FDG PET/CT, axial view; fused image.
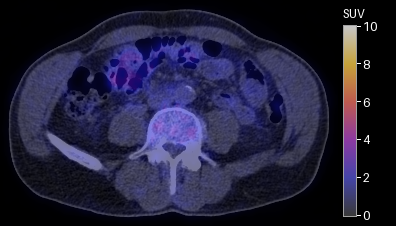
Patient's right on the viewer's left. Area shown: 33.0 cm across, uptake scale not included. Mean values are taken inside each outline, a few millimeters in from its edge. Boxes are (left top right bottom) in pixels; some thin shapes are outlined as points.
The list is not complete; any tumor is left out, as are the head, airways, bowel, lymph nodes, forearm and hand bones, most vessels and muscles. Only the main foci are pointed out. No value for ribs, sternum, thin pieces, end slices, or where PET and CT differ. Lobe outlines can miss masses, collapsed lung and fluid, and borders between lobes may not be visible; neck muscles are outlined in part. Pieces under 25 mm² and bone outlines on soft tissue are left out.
Lower abdomen, at the iliac crests.
On this slice:
- Aorta: (174 85 194 103); SUVmean about 1.5
- Inferior vena cava: (148 92 171 106); SUVmean about 1.5
- Left deep back muscles: (178 167 230 206); SUVmean about 0.7
- Right deep back muscles: (117 162 167 206); SUVmean about 0.7
- Left psoas: (208 110 236 151); SUVmean about 0.7
- Right psoas: (108 104 145 144); SUVmean about 0.8
- Right ilium: outline 46,132 74,149 93,156 102,164 102,168 89,168 69,158 49,140; SUVmean about 1.2
- Vertebrae (parts of two levels): outline 165,109 187,110 196,116 204,125 200,151 214,162 211,165 198,155 199,168 194,169 190,158 181,157 174,167 174,191 171,194 171,162 167,157 158,155 153,161 147,154 129,157 145,144 152,116 and (157 156 164 160) and (183 158 191 168); SUVmean about 2.1